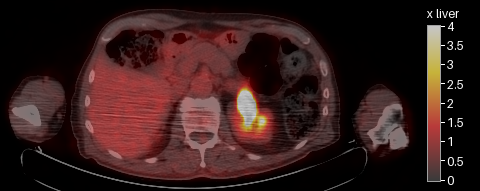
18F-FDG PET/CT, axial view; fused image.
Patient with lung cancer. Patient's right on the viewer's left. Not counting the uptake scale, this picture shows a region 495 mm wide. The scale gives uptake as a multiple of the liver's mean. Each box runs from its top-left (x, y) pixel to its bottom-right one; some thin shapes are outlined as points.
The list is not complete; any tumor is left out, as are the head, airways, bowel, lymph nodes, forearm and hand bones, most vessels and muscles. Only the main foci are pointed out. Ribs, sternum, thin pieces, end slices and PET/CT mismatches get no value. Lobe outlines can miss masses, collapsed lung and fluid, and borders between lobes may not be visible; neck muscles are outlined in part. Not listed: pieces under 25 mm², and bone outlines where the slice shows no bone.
Abdominal level.
[{"structure": "gallbladder", "location": "(146, 67) to (154, 71)"}, {"structure": "left kidney", "location": "(229, 103) to (272, 142)", "uptake": "mean uptake 1.6 times the liver's"}, {"structure": "liver", "location": "(91, 54) to (169, 157)", "uptake": "here 1.0 times the whole liver's mean"}, {"structure": "pancreas", "location": "(175, 43) to (232, 75)", "uptake": "mean uptake 0.6 times the liver's"}, {"structure": "stomach", "location": "(217, 31) to (249, 59) and (178, 34) to (195, 51)", "uptake": "mean uptake 0.7 times the liver's"}, {"structure": "aorta", "location": "(191, 76) to (211, 96)", "uptake": "mean uptake 0.9 times the liver's"}, {"structure": "inferior vena cava", "location": "(170, 79) to (187, 101)", "uptake": "mean uptake 0.8 times the liver's"}, {"structure": "left deep back muscles", "location": "(207, 149) to (250, 171)", "uptake": "mean uptake 0.4 times the liver's"}, {"structure": "right deep back muscles", "location": "(148, 150) to (198, 171)", "uptake": "mean uptake 0.5 times the liver's"}, {"structure": "left psoas", "location": "(222, 121) to (228, 136)"}, {"structure": "right psoas", "location": "(171, 122) to (180, 140)"}, {"structure": "left humerus", "location": "(368, 104) to (400, 146)", "uptake": "mean uptake 0.1 times the liver's"}, {"structure": "right humerus", "location": "(13, 105) to (39, 125)", "uptake": "mean uptake 0.1 times the liver's"}, {"structure": "vertebra", "location": "(181, 99) to (221, 166) and (224, 144) to (233, 149)", "uptake": "mean uptake 0.7 times the liver's"}, {"structure": "right ribs", "location": "(89, 70) to (93, 82) and (86, 96) to (88, 105) and (86, 121) to (92, 132) and (109, 150) to (120, 158) and (145, 158) to (156, 162)"}, {"structure": "left ribs", "location": "(320, 63) to (326, 75) and (324, 89) to (328, 97) and (323, 106) to (327, 115) and (296, 140) to (306, 148) and (248, 154) to (261, 158)"}]
On PET there is increased uptake at (237, 87) to (266, 131), in or next to the left kidney (peak above 4 times the liver's mean, the top of the scale).